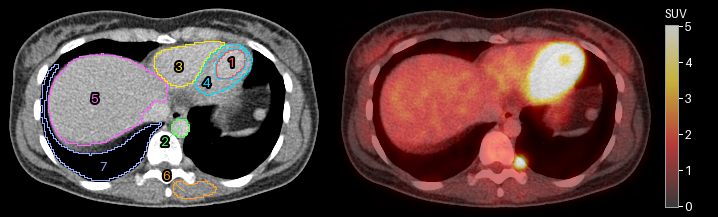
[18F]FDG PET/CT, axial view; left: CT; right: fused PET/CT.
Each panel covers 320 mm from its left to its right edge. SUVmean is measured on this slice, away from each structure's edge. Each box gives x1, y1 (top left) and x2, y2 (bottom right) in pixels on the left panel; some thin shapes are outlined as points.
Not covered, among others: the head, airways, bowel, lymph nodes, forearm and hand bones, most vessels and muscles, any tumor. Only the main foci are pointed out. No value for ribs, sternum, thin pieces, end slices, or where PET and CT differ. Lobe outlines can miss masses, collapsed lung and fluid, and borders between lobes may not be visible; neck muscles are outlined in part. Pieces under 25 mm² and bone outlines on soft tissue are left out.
Level of the lung bases and upper abdomen.
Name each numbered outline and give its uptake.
1: left ventricle, mean SUV 4.8, well above the liver
2: aorta, mean SUV 1.5, below the liver
3: right ventricle, mean SUV 2.2, above the liver
4: heart muscle, peak above the display maximum of SUV 5
5: liver, mean SUV 1.9
6: left paraspinal muscles, mean SUV 1.0
7: lower lobe of the right lung, mean SUV 0.6, well below the liver
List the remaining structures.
Lower lobe of the left lung: outline 258,52 272,62 273,74 283,81 283,112 277,140 269,154 240,177 221,177 202,171 197,166 196,154 184,151 191,123 188,113 190,110 199,119 212,119 225,136 247,136 257,132 270,112 273,97 269,83 249,86 254,53; mean SUV 0.4, well below the liver
Middle lobe of the right lung: x1=56 y1=39 x2=156 y2=65
Upper lobe of the left lung: x1=273 y1=66 x2=283 y2=80
Stomach with its contents: x1=224 y1=99 x2=232 y2=106
IVC: x1=142 y1=102 x2=169 y2=121; mean SUV 1.3, below the liver
Right paraspinal muscles: x1=119 y1=179 x2=163 y2=198; mean SUV 0.8
Sternum: x1=159 y1=36 x2=171 y2=42
Vertebra: x1=148 y1=132 x2=181 y2=163 and x1=136 y1=169 x2=195 y2=185; mean SUV 1.9
Right ribs: x1=62 y1=39 x2=83 y2=52 and x1=37 y1=66 x2=47 y2=83 and x1=34 y1=101 x2=39 y2=120 and x1=40 y1=136 x2=56 y2=163 and x1=82 y1=183 x2=109 y2=189
Left ribs: x1=250 y1=42 x2=273 y2=60 and x1=284 y1=75 x2=290 y2=91 and x1=284 y1=102 x2=289 y2=121 and x1=268 y1=136 x2=281 y2=160 and x1=222 y1=175 x2=250 y2=186
Focal uptake in the chest, left of the midline, next to the lower lobe of the left lung and the spine, at x1=183 y1=154 x2=195 y2=168: peak above the display maximum of SUV 5.